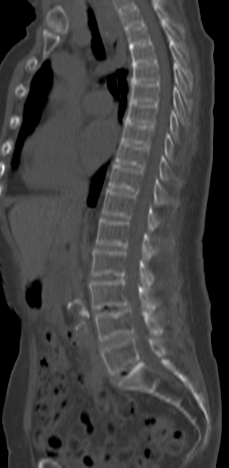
Sagittal CT following the curve of the spine, bone window.
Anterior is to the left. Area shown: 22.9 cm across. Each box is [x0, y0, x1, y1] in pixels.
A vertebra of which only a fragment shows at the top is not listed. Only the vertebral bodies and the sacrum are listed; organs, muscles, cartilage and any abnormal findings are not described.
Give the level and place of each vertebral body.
Vertebral bodies, top to bottom:
- T2: [115, 0, 128, 8] (only partly shown)
- T3: [121, 10, 139, 26]
- T4: [128, 27, 147, 44]
- T5: [132, 45, 155, 62]
- T6: [134, 64, 158, 80]
- T7: [132, 84, 158, 101]
- T8: [128, 104, 156, 124]
- T9: [123, 125, 150, 143]
- T10: [117, 144, 147, 167]
- T11: [109, 168, 141, 189]
- T12: [103, 192, 133, 215]
- L1: [97, 219, 128, 245]
- L2: [92, 250, 124, 275]
- L3: [90, 282, 125, 307]
- L4: [95, 310, 131, 338]
- L5: [102, 342, 136, 371]
- Sacrum and coccyx: [118, 357, 209, 458]